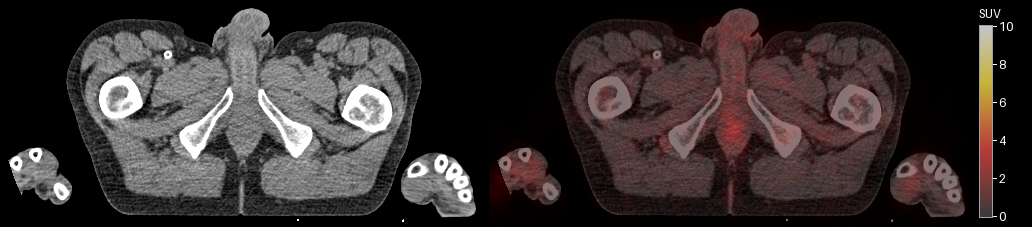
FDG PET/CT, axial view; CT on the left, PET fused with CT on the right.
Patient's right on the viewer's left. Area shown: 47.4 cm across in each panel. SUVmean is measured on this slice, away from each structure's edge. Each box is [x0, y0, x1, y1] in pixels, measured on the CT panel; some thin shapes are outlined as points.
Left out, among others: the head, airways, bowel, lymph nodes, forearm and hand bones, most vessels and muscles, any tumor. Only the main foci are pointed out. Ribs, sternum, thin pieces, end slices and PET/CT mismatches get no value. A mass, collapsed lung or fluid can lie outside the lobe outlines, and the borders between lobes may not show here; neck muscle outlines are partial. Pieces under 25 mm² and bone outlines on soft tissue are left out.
Pelvis.
Left gluteus maximus, [265, 139, 387, 198], SUVmean 0.5. Right gluteus maximus [109, 132, 222, 195]: SUVmean 0.6. Left iliopsoas: [340, 79, 351, 90]. The right iliopsoas is at [140, 79, 145, 84]. Left inferior pubic (ischiopubic) ramus and ischium outline 258,89 265,92 281,114 310,128 310,141 297,156 289,151 280,131 261,108: SUVmean 1.0. Right inferior pubic (ischiopubic) ramus and ischium outline 228,88 231,89 230,104 217,117 204,147 194,158 181,142 180,132 205,117: SUVmean 0.6. The left femur is at [342, 84, 391, 132], SUVmean 0.7. Right femur, [99, 76, 141, 120], SUVmean 0.8.